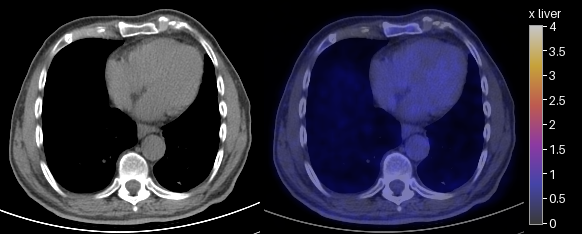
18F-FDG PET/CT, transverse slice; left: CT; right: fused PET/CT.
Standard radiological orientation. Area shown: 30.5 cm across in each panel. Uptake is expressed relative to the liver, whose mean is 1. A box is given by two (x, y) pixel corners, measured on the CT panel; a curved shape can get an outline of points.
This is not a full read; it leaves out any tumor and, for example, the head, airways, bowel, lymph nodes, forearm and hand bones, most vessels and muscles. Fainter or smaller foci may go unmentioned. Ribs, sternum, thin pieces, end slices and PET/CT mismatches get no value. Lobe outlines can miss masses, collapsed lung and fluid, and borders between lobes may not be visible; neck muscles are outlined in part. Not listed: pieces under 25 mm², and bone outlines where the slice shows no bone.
Thoracic level.
| Structure | Location | Uptake |
|---|---|---|
| left lower lobe | (153, 123)-(217, 191) | mean uptake 0.3 times the liver's |
| right lower lobe | (42, 90)-(136, 193) | mean uptake 0.4 times the liver's |
| right middle lobe | (43, 39)-(121, 109) | mean uptake 0.3 times the liver's |
| left upper lobe | (175, 57)-(219, 144) | mean uptake 0.2 times the liver's |
| myocardium | outline (186, 46) (195, 49) (202, 58) (201, 83) (193, 101) (182, 112) (171, 116) (166, 112) (180, 104) (192, 90) (198, 70) (197, 58) (191, 52) (182, 52) (146, 89) (143, 82) (167, 55) | - |
| left atrium | (134, 93)-(164, 118) | mean uptake 0.7 times the liver's |
| right atrium | (104, 59)-(139, 105) | mean uptake 0.6 times the liver's |
| left ventricle | (147, 53)-(197, 111) | mean uptake 0.7 times the liver's |
| right ventricle | (121, 39)-(182, 83) | mean uptake 0.6 times the liver's |
| aorta | (142, 135)-(165, 161) | mean uptake 0.7 times the liver's |
| inferior vena cava | (119, 101)-(130, 108) | - |
| left deep back muscles | (139, 199)-(177, 213) | mean uptake 0.4 times the liver's |
| right deep back muscles | (88, 199)-(129, 213) | mean uptake 0.4 times the liver's |
| sternum | (120, 23)-(157, 36) | - |
| vertebrae (parts of two levels) | (119, 153)-(148, 194) and (119, 194)-(147, 204) | - |
| right ribs | (53, 35)-(70, 52) and (39, 70)-(45, 89) and (35, 99)-(41, 117) and (36, 127)-(42, 146) and (41, 164)-(64, 195) and (95, 179)-(119, 198) | - |
| left ribs | (202, 42)-(217, 65) and (217, 78)-(223, 94) and (219, 103)-(226, 116) and (220, 125)-(225, 140) and (211, 151)-(222, 179) and outline (149, 179) (162, 190) (173, 193) (188, 193) (190, 195) (178, 199) (163, 197) (148, 188) | - |